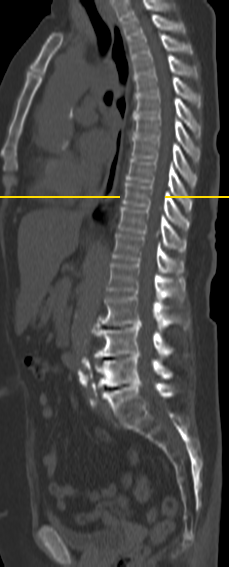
The yellow line on this side view shows where the following axial slice lies.
Level: T10.
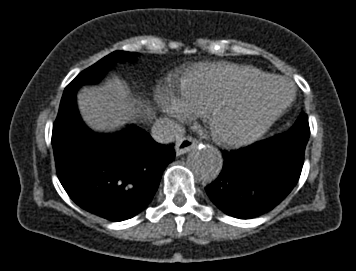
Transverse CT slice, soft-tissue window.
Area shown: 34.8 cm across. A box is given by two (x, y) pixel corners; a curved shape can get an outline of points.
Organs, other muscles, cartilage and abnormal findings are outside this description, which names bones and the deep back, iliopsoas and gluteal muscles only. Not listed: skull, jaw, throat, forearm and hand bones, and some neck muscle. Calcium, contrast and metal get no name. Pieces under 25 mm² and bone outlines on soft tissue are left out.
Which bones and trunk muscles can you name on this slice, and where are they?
Structures:
Part of T9: (176, 217)-(182, 231)
T10 vertebra: (148, 166)-(210, 222)
Left 7th rib: (294, 75)-(309, 91)
Left 8th rib: (310, 115)-(316, 134)
Left 9th rib: (297, 160)-(309, 189)
Left 10th rib: (218, 215)-(269, 226) and (206, 206)-(213, 214)
Right 7th rib: (62, 69)-(79, 86)
Right 8th rib: (45, 121)-(51, 142)
Right 9th rib: (52, 175)-(73, 206)
Right 10th rib: (106, 216)-(142, 228) and (144, 207)-(152, 217)
Left deep back muscles: (183, 217)-(228, 239)
Right deep back muscles: (133, 217)-(175, 237)